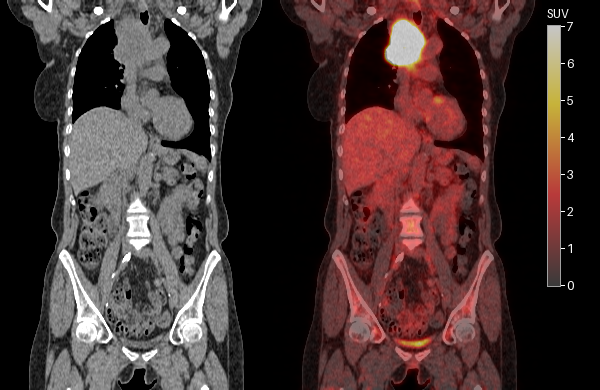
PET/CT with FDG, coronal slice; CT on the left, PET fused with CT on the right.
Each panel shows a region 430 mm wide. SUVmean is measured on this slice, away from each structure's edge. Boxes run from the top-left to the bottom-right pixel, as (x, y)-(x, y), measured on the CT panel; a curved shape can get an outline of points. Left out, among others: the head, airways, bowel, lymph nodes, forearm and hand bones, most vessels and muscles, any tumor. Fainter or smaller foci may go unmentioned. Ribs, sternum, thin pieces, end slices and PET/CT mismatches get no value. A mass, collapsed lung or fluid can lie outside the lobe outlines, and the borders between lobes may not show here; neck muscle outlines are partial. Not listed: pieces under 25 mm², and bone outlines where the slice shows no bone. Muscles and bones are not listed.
The plane lies in the middle of the trunk.
Structures:
- Urinary bladder: (121, 336)-(159, 348); peak SUV 6.1 in this picture
- Right kidney: (97, 202)-(101, 209)
- Liver: (69, 107)-(147, 194); SUVmean about 2.3
- Left lower lobe: outline (195, 107) (207, 107) (210, 158) (187, 147) (174, 147) (173, 145) (164, 145) (162, 143) (162, 141) (184, 141) (193, 132) (195, 120) (191, 111); SUVmean about 0.3
- Right lower lobe: outline (90, 99) (108, 101) (114, 105) (119, 105) (119, 108) (95, 106) (83, 111) (72, 121) (74, 105)
- Right middle lobe: (72, 79)-(123, 106); SUVmean about 0.4
- Left upper lobe: (164, 21)-(209, 111); SUVmean about 0.4
- Right upper lobe: (74, 21)-(122, 83); SUVmean about 0.3
- Pancreas: (163, 167)-(178, 183); SUVmean about 1.9
- Spleen: (185, 150)-(206, 170); SUVmean about 1.4
- Stomach: (154, 146)-(180, 166); SUVmean about 1.9
- Myocardium: outline (164, 96) (181, 97) (184, 99) (191, 114) (192, 125) (181, 138) (163, 136) (152, 123) (152, 116) (155, 116) (158, 125) (168, 133) (180, 133) (187, 126) (187, 114) (181, 103) (172, 98) (162, 98); SUVmean about 1.4
- Right atrium: (121, 90)-(148, 119); SUVmean about 1.8
- Left ventricle: (151, 97)-(186, 132); SUVmean about 2.1
- Aorta: (138, 154)-(153, 194) and (145, 39)-(169, 61) and (142, 90)-(155, 100); SUVmean about 1.7
- Left iliac artery: (147, 247)-(157, 265) and (163, 279)-(169, 295)
- Right iliac artery: outline (127, 253) (129, 253) (128, 260) (125, 262) (123, 269) (121, 269) (118, 275) (114, 277) (112, 282) (112, 274) (116, 271) (120, 262) (123, 260) (124, 255) (126, 255) and (107, 285)-(111, 293)
- Left iliac vein: (138, 247)-(148, 258)
- Left external iliac vein: (168, 298)-(173, 308)
- Right iliac vein: (121, 242)-(129, 254)
- Right external iliac vein: (105, 294)-(108, 301)
- Inferior vena cava: (120, 157)-(135, 190) and (127, 114)-(141, 126); SUVmean about 2.0
- Pulmonary artery: (140, 66)-(164, 80); SUVmean about 1.8
Increased uptake in or close to the urinary bladder lies at (129, 341)-(131, 344) and (134, 339)-(153, 346); brightest of these: peak SUV 6.1 in this picture.
An area of increased uptake lies in the chest, right of the midline, next to the right upper lobe and the aorta, covering (111, 19)-(152, 70); peak over SUV 7, where the scale ends.